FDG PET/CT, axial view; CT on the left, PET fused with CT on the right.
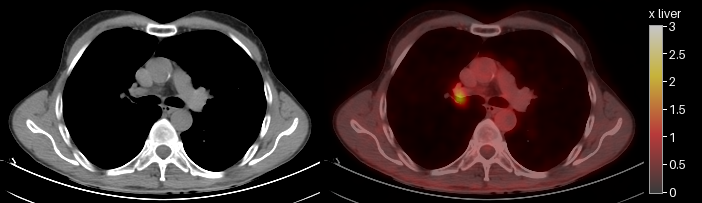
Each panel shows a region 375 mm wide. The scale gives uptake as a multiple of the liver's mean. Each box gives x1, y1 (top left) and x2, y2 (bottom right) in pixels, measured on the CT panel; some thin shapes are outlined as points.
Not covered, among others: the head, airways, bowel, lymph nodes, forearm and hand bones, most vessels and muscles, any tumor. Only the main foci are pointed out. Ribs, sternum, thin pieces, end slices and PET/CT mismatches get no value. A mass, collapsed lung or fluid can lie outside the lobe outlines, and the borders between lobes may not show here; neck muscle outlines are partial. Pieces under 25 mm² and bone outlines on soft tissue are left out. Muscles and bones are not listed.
Thoracic level.
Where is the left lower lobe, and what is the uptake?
At x1=182 y1=113 x2=260 y2=170; mean uptake 0.2 times the liver's.
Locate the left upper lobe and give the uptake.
At x1=156 y1=31 x2=265 y2=122; mean uptake 0.2 times the liver's.
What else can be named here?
Right lower lobe: x1=65 y1=105 x2=160 y2=169; mean uptake 0.1 times the liver's
Aorta: x1=147 y1=57 x2=172 y2=81 and x1=170 y1=109 x2=192 y2=131; mean uptake 0.7 times the liver's
Right upper lobe: x1=63 y1=29 x2=156 y2=119; mean uptake 0.2 times the liver's
Pulmonary artery: x1=174 y1=71 x2=202 y2=110; mean uptake 0.7 times the liver's
There is a focus of increased uptake in the chest, right of the midline, next to the right upper lobe (peak uptake 2.2 times the liver's mean), at x1=130 y1=89 x2=141 y2=103.